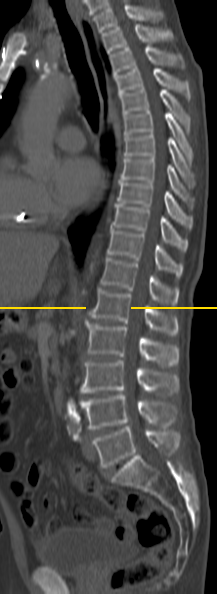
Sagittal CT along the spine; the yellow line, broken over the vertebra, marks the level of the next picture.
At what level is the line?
The slice is at L1.
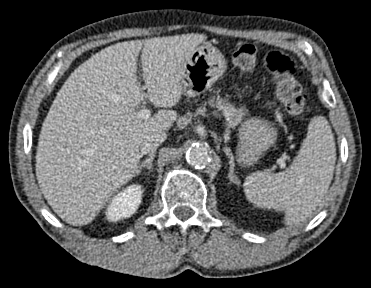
CT, axial slice, soft-tissue window.
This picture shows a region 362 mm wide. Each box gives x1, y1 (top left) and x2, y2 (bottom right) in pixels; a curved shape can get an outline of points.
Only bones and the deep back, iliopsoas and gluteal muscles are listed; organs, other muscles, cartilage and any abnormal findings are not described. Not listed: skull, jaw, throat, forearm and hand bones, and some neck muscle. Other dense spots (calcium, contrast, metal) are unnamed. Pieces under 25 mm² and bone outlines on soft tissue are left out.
Labeled structures:
L1 vertebra: x1=145 y1=170 x2=221 y2=231
Left 9th rib: x1=323 y1=79 x2=334 y2=104
Left 10th rib: x1=342 y1=138 x2=347 y2=160
Left 11th rib: x1=306 y1=210 x2=325 y2=229
Left 12th rib: x1=245 y1=233 x2=265 y2=241
Right 10th rib: x1=23 y1=124 x2=31 y2=152
Right 11th rib: x1=41 y1=210 x2=60 y2=226
Right 12th rib: x1=112 y1=233 x2=131 y2=241
Left deep back muscles: x1=191 y1=228 x2=279 y2=266
Right deep back muscles: x1=94 y1=232 x2=179 y2=267